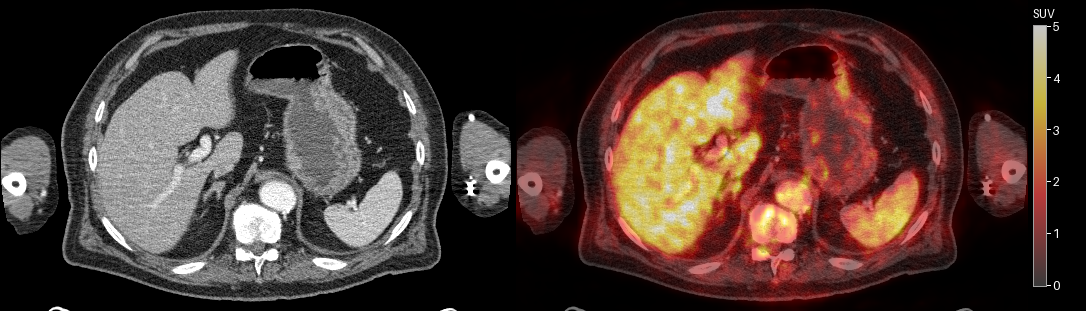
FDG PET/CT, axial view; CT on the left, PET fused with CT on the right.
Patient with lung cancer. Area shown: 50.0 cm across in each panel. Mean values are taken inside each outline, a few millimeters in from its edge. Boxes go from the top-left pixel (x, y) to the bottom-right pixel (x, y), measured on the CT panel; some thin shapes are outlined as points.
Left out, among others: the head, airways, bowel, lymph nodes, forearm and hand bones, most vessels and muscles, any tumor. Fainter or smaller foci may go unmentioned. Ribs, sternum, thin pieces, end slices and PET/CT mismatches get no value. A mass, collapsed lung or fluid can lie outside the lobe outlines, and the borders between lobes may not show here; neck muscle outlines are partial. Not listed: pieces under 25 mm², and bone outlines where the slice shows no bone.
The slice passes through the abdomen.
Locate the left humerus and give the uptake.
At (485, 160) to (508, 183); SUVmean 1.0.
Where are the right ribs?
At (95, 102) to (103, 121) and (89, 148) to (96, 169) and (103, 218) to (131, 249) and (174, 262) to (207, 272).
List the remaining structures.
Spleen: (323, 170) to (402, 246); SUVmean 2.7
Aorta: (260, 181) to (296, 212); SUVmean 2.8
Stomach: (246, 44) to (360, 195); SUVmean 1.1
Right adrenal gland: (203, 181) to (223, 204)
Left ribs: (405, 93) to (414, 114) and (417, 142) to (424, 164) and (385, 211) to (410, 244) and (310, 258) to (344, 269)
Vertebra: (235, 205) to (279, 243) and outline (237, 250) (241, 253) (251, 253) (254, 256) (273, 252) (276, 253) (277, 257) (274, 260) (266, 258) (260, 265) (258, 272) (253, 258) (238, 260)
Liver: (98, 50) to (243, 252); SUVmean 3.5 away from the focus
Left deep back muscles: (264, 258) to (320, 281); SUVmean 0.9
Inferior vena cava: (214, 162) to (234, 177)
Right humerus: (3, 172) to (25, 195); SUVmean 0.8
Portal and splenic vein: outline (203, 135) (210, 136) (208, 154) (184, 166) (182, 172) (175, 175) (175, 167) (187, 158) (192, 150) (201, 146) (200, 139)
Right deep back muscles: (195, 261) to (253, 281); SUVmean 0.9
A focus of increased uptake lies in the liver, at (192, 92) to (206, 113); peak above SUV 5, the top of the scale.